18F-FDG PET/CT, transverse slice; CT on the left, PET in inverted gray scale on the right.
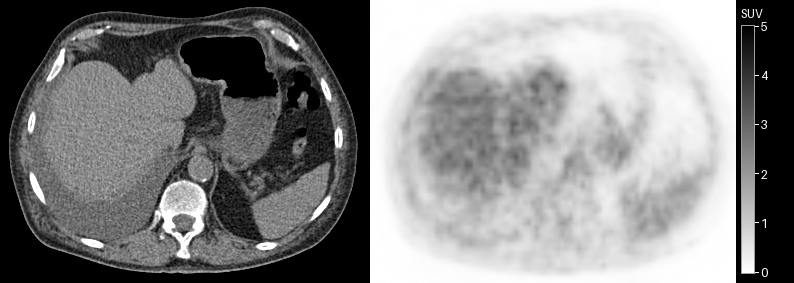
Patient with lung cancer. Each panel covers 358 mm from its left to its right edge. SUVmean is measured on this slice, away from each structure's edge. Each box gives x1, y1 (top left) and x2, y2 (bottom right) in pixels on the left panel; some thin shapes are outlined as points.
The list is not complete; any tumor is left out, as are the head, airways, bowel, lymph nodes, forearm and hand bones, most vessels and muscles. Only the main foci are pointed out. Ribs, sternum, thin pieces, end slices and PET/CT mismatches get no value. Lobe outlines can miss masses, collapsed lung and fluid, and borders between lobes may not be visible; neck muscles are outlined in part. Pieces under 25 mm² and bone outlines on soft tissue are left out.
Abdomen.
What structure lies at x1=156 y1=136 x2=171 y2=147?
Inferior vena cava.
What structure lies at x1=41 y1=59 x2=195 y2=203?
Liver, SUVmean 2.2.
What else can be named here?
Left deep back muscles: x1=190 y1=236 x2=251 y2=261; SUVmean 0.8
Aorta: x1=187 y1=154 x2=212 y2=181; SUVmean 1.8
Right ribs: x1=47 y1=50 x2=63 y2=80 and x1=29 y1=111 x2=34 y2=130 and x1=30 y1=171 x2=43 y2=201 and x1=154 y1=212 x2=160 y2=222 and x1=81 y1=238 x2=102 y2=246
Vertebrae (parts of two levels): x1=160 y1=181 x2=206 y2=229 and x1=166 y1=230 x2=200 y2=257; SUVmean 1.4
Right deep back muscles: x1=118 y1=234 x2=175 y2=260; SUVmean 0.8
Left ribs: x1=321 y1=77 x2=329 y2=100 and x1=335 y1=127 x2=342 y2=146 and x1=312 y1=196 x2=329 y2=218 and x1=258 y1=242 x2=276 y2=249
Portal and splenic vein: x1=253 y1=176 x2=262 y2=184
Spleen: x1=252 y1=162 x2=329 y2=238; SUVmean 1.6
Stomach: x1=178 y1=34 x2=282 y2=164; SUVmean 0.7